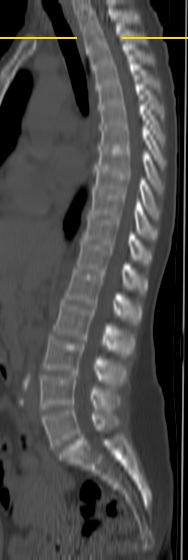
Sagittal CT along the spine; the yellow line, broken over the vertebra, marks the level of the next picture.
Level: T2.
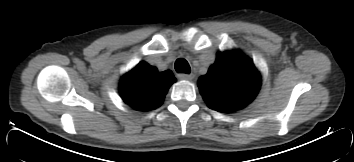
CT, axial slice, soft-tissue window.
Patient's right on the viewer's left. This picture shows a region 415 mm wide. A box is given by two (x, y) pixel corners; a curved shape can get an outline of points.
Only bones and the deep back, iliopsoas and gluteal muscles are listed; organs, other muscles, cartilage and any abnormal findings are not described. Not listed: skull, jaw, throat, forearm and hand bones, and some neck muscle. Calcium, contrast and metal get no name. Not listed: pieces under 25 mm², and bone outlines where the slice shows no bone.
The T2 vertebra is at (171, 81)-(195, 100) and outline (169, 106) (181, 112) (185, 112) (196, 106) (198, 108) (187, 118) (183, 134) (181, 121) (169, 110). Part of T3: (157, 113)-(164, 119) and (202, 114)-(209, 120). Left 1st rib: (220, 36)-(233, 50). The left 2nd rib is at (253, 54)-(267, 79). Left 3rd rib: (213, 113)-(228, 120). Right 1st rib at (121, 57)-(137, 73). Right 2nd rib at (111, 93)-(124, 109). Sternum at (185, 28)-(198, 40). The left clavicle is at (194, 34)-(211, 49). Right clavicle: (140, 35)-(167, 54). Right humerus: (37, 66)-(72, 102). The left scapula is at outline (301, 82) (310, 87) (297, 98) (286, 132) (279, 132) (281, 122) (278, 119) (244, 126) (244, 122) (281, 112) (287, 105) (294, 86). The right scapula is at (61, 87)-(92, 110) and (61, 114)-(75, 132). The left deep back muscles are at (188, 115)-(211, 134). The right deep back muscles are at (155, 114)-(179, 133).